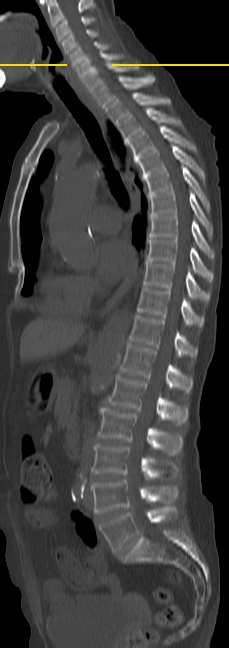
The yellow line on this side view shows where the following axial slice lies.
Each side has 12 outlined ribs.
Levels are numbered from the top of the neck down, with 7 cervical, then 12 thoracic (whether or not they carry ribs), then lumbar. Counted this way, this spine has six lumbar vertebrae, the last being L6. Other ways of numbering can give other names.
The line crosses the C6 vertebral body.
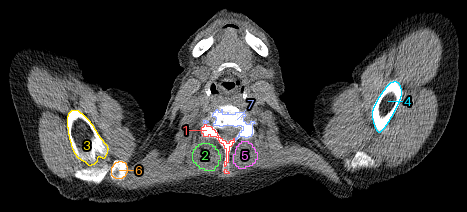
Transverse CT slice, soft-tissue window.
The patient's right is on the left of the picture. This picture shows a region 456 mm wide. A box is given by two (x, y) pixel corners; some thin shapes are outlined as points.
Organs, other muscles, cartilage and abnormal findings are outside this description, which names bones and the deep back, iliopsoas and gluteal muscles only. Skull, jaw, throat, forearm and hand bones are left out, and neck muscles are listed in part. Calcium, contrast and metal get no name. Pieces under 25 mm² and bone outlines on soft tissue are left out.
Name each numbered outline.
1: C7 vertebra
2: right deep back muscles (part)
3: right humerus
4: left humerus
5: left deep back muscles (part)
6: right clavicle
7: C6 vertebra
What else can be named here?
Part of C5: (221, 106)-(238, 111)
Left scapula: (353, 153)-(371, 166)
Right scapula: (76, 159)-(107, 182)